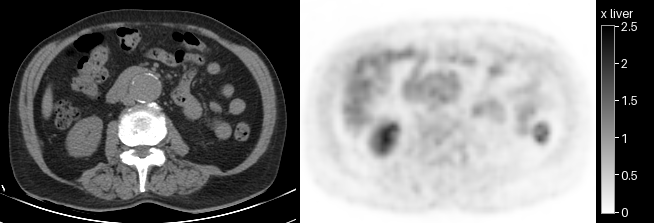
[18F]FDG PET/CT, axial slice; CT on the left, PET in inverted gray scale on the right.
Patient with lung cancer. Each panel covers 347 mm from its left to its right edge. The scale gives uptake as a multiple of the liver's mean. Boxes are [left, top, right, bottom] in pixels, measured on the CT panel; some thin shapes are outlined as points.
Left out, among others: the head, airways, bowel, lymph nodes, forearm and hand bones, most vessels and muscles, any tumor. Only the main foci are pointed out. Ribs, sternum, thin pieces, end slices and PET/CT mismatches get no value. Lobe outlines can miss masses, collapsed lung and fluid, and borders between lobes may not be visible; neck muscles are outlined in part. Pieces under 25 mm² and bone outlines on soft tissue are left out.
The slice passes through the abdomen.
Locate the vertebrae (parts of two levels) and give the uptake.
At [119, 115, 164, 146] and [151, 148, 164, 163] and [121, 151, 131, 162] and outline 151,155 157,157 158,164 150,163 147,166 142,191 140,190 138,168 126,161 129,156 144,159; mean uptake 0.7 times the liver's.
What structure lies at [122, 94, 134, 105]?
Inferior vena cava.
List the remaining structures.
Right kidney: [66, 116, 102, 156]; mean uptake 1.5 times the liver's
Right psoas: [105, 124, 117, 157]; mean uptake 0.5 times the liver's
Liver: [41, 87, 52, 119]
Left deep back muscles: [149, 162, 203, 195]; mean uptake 0.3 times the liver's
Left psoas: [169, 125, 186, 153]
Aorta: [130, 73, 161, 102]; mean uptake 0.9 times the liver's
Right deep back muscles: [85, 167, 138, 197]; mean uptake 0.3 times the liver's
On PET there is increased uptake at [84, 132, 87, 142], in or next to the right kidney (peak uptake 2.2 times the liver's mean).